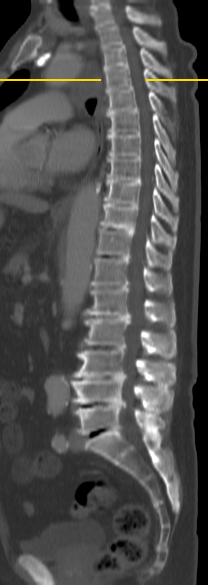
The yellow line on this side view shows where the following axial slice lies.
The line crosses the T4 vertebral body.
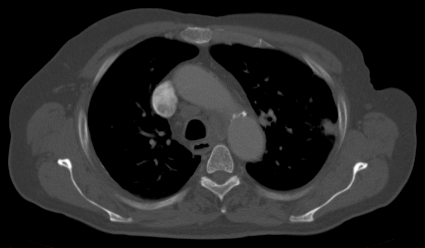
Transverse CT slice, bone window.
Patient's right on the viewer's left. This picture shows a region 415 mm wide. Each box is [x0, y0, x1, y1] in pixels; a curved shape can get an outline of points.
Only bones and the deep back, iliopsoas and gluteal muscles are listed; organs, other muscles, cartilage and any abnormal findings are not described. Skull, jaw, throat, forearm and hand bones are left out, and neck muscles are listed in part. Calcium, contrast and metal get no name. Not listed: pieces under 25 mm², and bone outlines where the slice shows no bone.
Structures:
- T4 vertebra: [206, 144, 233, 172] and [202, 176, 239, 199]
- Left 2nd rib: [255, 39, 271, 46]
- Left 3rd rib: [305, 56, 331, 82]
- Left 4th rib: [339, 98, 345, 145]
- Left 5th rib: [268, 193, 298, 199]
- Right 3rd rib: [94, 53, 117, 83]
- Right 4th rib: [78, 110, 88, 157]
- Right 5th rib: [121, 193, 183, 208]
- Sternum: [184, 27, 212, 44]
- Left scapula: outline 359,161 366,163 367,166 356,173 346,190 318,209 312,220 290,219 292,215 303,214 321,205 346,187 351,180 353,166
- Right scapula: outline 60,158 70,160 73,178 87,198 131,220 111,220 106,211 87,200 73,184 69,171 58,163
- Left deep back muscles: [226, 189, 257, 211]
- Right deep back muscles: [182, 190, 216, 214]